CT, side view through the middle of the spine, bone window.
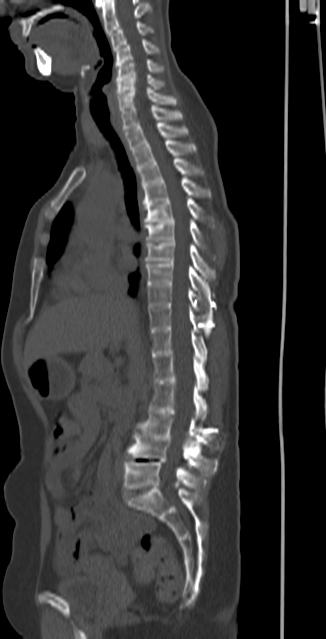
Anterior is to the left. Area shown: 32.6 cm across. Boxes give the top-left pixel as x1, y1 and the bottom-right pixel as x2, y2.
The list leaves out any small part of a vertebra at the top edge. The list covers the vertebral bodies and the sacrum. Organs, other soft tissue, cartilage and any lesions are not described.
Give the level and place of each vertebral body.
C2: x1=102 y1=0 x2=118 y2=35 (cut by the top edge). The C3 vertebra is at x1=111 y1=32 x2=124 y2=48. C4: x1=116 y1=48 x2=130 y2=62. C5: x1=119 y1=65 x2=133 y2=77. The C6 vertebra is at x1=117 y1=78 x2=135 y2=91. C7 at x1=118 y1=93 x2=132 y2=107. T1: x1=122 y1=111 x2=136 y2=128. T2: x1=127 y1=129 x2=143 y2=146. T3: x1=134 y1=149 x2=151 y2=165. T4: x1=141 y1=165 x2=160 y2=183. T5 at x1=144 y1=183 x2=166 y2=203. The T6 vertebra is at x1=147 y1=204 x2=171 y2=221. T7 at x1=149 y1=222 x2=174 y2=242. T8 at x1=147 y1=243 x2=174 y2=260. The T9 vertebra is at x1=147 y1=264 x2=172 y2=281. T10 at x1=147 y1=285 x2=171 y2=305. The T11 vertebra is at x1=149 y1=306 x2=171 y2=329. The T12 vertebra is at x1=153 y1=328 x2=171 y2=350. L1: x1=153 y1=353 x2=174 y2=380. L2 at x1=150 y1=381 x2=175 y2=410. L3 at x1=145 y1=411 x2=172 y2=437. The L4 vertebra is at x1=132 y1=429 x2=168 y2=459. L5: x1=125 y1=462 x2=158 y2=488. Sacrum and coccyx: x1=127 y1=483 x2=207 y2=614.